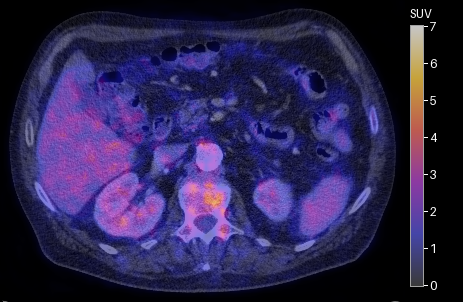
PET/CT with FDG, axial view; PET fused with CT.
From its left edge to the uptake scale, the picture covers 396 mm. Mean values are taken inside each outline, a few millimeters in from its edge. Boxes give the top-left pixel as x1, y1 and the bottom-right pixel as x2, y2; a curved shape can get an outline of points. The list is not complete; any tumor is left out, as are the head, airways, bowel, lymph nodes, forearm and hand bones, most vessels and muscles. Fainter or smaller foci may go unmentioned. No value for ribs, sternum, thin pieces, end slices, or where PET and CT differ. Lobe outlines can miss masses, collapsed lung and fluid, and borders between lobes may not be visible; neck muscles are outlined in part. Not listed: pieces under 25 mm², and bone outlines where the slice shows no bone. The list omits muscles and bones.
Abdomen.
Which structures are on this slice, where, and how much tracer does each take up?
| Structure | Location | Uptake |
|---|---|---|
| gallbladder | x1=73 y1=83 x2=106 y2=119 | mean SUV 1.8, below the liver |
| left kidney | x1=254 y1=179 x2=291 y2=221 | mean SUV 2.0, similar to the liver |
| right kidney | x1=93 y1=173 x2=163 y2=236 | mean SUV 2.5, similar to the liver |
| liver | x1=36 y1=51 x2=136 y2=214 | mean SUV 2.2 |
| pancreas | x1=180 y1=99 x2=206 y2=130 | mean SUV 1.1, below the liver |
| spleen | x1=300 y1=177 x2=350 y2=235 | mean SUV 2.1, similar to the liver |
| aorta | x1=195 y1=143 x2=222 y2=170 | mean SUV 2.2, similar to the liver |
| IVC | x1=154 y1=145 x2=183 y2=162 | mean SUV 1.7, below the liver |